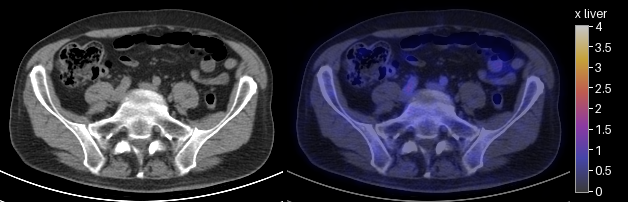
PET/CT with FDG, axial view; CT on the left, PET fused with CT on the right.
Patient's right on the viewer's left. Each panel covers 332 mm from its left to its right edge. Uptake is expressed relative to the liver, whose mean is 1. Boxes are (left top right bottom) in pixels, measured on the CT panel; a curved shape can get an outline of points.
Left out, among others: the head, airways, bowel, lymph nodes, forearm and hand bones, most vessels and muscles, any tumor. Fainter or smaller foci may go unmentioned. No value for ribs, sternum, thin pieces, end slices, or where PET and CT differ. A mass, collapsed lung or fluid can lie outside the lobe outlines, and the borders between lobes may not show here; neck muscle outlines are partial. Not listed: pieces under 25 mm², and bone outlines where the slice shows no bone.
Pelvis.
Structures:
Left iliac artery: (152 76 160 86)
Right iliac artery: (120 76 129 86)
Left iliac vein: (140 82 155 90)
Right iliac vein: (112 85 125 101)
Left paraspinal muscles: (146 156 174 178); about 0.3 x liver
Right paraspinal muscles: (104 155 133 177); about 0.4 x liver
Left gluteus maximus: (199 159 217 168)
Right gluteus maximus: (55 153 81 169)
Left gluteus medius: outline 252,99 255,109 247,138 228,152 200,157 202,148 231,123; about 0.3 x liver
Right gluteus medius: outline 26,94 31,95 53,120 76,139 81,147 80,155 51,145 35,132 24,101; about 0.3 x liver
Left psoas muscle: (171 83 197 109); about 0.3 x liver
Left iliacus muscle: outline 235,87 234,100 227,114 211,126 198,126 197,121 226,106
Right psoas muscle: (86 83 112 109); about 0.3 x liver
Right iliopsoas muscle: (54 96 83 121)
Left iliac bone: outline 244,76 253,80 255,92 235,116 205,140 195,155 195,164 185,173 181,173 176,156 195,129 209,130 228,114 234,104 240,80; about 0.6 x liver
Right iliac bone: outline 38,65 44,69 48,93 57,111 68,121 83,125 99,150 103,162 96,173 85,165 85,153 74,133 37,98 30,74; about 0.6 x liver
Sacrum: (88 101 192 143) and (115 141 130 152) and (149 141 161 153) and (130 131 149 138) and (134 149 141 161); about 0.6 x liver
Vertebra: (138 90 161 100)